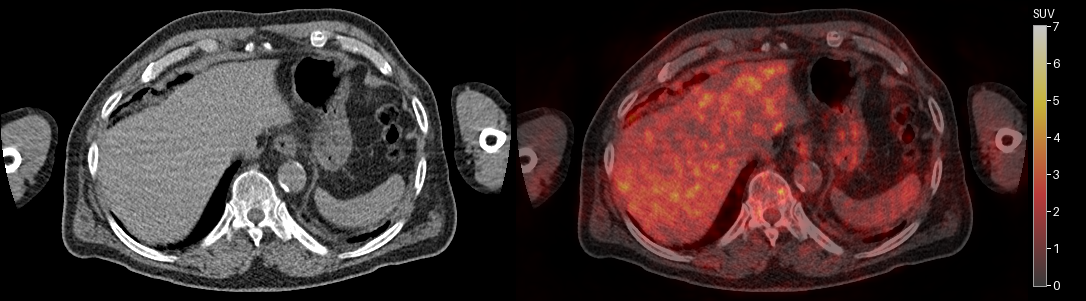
18F-FDG PET/CT, axial view; left: CT; right: fused PET/CT.
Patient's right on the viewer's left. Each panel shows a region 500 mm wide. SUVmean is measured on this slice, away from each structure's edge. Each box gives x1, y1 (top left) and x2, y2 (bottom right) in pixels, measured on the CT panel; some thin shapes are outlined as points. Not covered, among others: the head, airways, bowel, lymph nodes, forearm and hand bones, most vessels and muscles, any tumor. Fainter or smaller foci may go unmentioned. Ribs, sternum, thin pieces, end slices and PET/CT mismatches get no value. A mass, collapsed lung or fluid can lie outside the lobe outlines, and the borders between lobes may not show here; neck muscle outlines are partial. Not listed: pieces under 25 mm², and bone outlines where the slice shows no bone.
Lower chest and upper abdomen.
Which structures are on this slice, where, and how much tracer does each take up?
Outlined structures:
- Liver: x1=100 y1=60 x2=293 y2=241; SUVmean 2.2
- Left lower lobe: x1=351 y1=222 x2=388 y2=241
- Right lower lobe: outline 237,162 239,165 228,183 219,218 205,235 193,241 192,230 200,221 218,183 and x1=177 y1=242 x2=188 y2=246
- Spleen: x1=315 y1=174 x2=404 y2=226; SUVmean 1.6
- Stomach: x1=292 y1=56 x2=351 y2=170; SUVmean 0.9
- Aorta: x1=278 y1=162 x2=307 y2=192; SUVmean 1.4
- Inferior vena cava: x1=232 y1=137 x2=260 y2=158; SUVmean 1.1
- Left deep back muscles: x1=263 y1=236 x2=314 y2=270; SUVmean 0.7
- Right deep back muscles: x1=198 y1=234 x2=250 y2=272; SUVmean 0.8
- Left humerus: x1=479 y1=128 x2=505 y2=152; SUVmean 1.0
- Right humerus: x1=3 y1=147 x2=21 y2=172; SUVmean 0.5
- Vertebrae (parts of two levels): x1=231 y1=171 x2=290 y2=239 and x1=248 y1=228 x2=262 y2=244; SUVmean 2.0
- Right ribs: x1=141 y1=66 x2=150 y2=81 and x1=101 y1=93 x2=120 y2=116 and x1=89 y1=145 x2=97 y2=175 and outline 228,204 233,213 228,226 220,236 205,244 209,234 220,222 and outline 111,222 116,223 126,236 143,247 164,256 174,256 176,259 163,261 137,252 117,235
- Left ribs: x1=381 y1=62 x2=391 y2=73 and x1=412 y1=99 x2=427 y2=133 and x1=415 y1=160 x2=425 y2=195 and outline 281,203 292,220 325,250 323,252 312,250 292,234 278,214 and outline 397,223 400,223 399,230 384,244 370,252 341,258 340,254 351,253 364,247 387,233